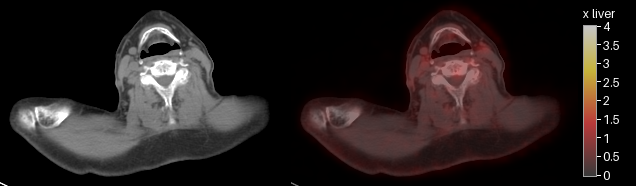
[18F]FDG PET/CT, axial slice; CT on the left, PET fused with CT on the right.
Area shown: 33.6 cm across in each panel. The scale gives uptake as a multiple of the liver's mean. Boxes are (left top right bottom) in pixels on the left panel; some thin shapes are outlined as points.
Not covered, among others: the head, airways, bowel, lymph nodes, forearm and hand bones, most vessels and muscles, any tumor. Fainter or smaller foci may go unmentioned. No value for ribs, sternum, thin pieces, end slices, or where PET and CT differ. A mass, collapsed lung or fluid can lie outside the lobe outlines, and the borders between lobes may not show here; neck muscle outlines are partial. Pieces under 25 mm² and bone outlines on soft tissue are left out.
Middle of the neck.
[{"structure": "left deep back muscles (part)", "location": "(179 106 191 120)"}, {"structure": "right deep back muscles (part)", "location": "(144 110 158 124)"}, {"structure": "right clavicle", "location": "(35 108 67 123)"}, {"structure": "right scapula", "location": "(23 113 34 125)"}, {"structure": "cervical vertebrae (parts of two levels)", "location": "outline 179,59 186,65 178,63 174,71 168,74 156,75 148,69 143,79 144,83 141,81 141,73 145,71 145,66 153,66 161,60 173,63 and outline 182,69 187,70 187,81 177,84 174,88 170,108 165,105 165,100 156,87 152,83 146,84 144,79 149,76 158,85 166,88", "uptake": "mean uptake 0.7 times the liver's"}]